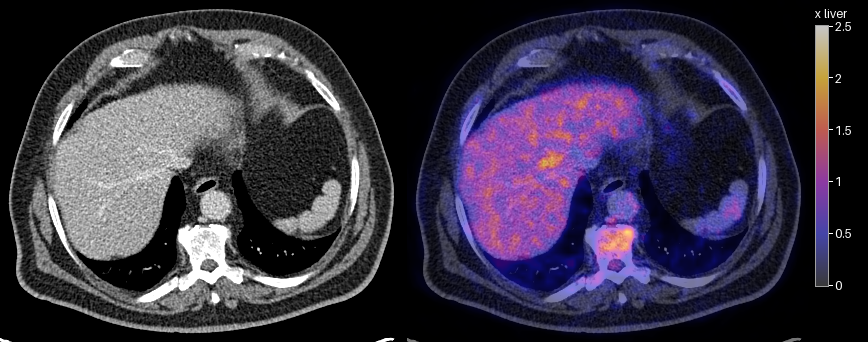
18F-FDG PET/CT, axial view; CT on the left, PET fused with CT on the right.
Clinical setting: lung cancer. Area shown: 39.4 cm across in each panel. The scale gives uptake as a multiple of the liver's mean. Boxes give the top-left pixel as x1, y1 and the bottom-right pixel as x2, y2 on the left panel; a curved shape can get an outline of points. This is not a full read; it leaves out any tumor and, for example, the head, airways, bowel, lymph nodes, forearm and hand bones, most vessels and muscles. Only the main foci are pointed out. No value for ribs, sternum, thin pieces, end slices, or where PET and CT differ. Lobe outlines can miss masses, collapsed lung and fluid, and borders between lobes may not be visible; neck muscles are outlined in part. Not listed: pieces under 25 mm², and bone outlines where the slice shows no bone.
Level of the lung bases and upper abdomen.
Liver, x1=54 y1=86 x2=232 y2=259, mean uptake on this slice 1.0 times the whole liver's mean. The left lower lobe is at outline 237,171 256,210 284,234 300,240 315,240 338,231 318,260 295,273 270,274 259,270 240,253 237,237 245,221 233,185, mean uptake 0.2 times the liver's. The right lower lobe is at outline 174,177 182,186 184,208 176,227 172,268 146,290 117,287 97,276 80,255 105,261 138,254 159,228 163,203, mean uptake 0.3 times the liver's. The right middle lobe is at x1=70 y1=100 x2=85 y2=125. Spleen, x1=276 y1=180 x2=339 y2=231, mean uptake 0.6 times the liver's. Aorta x1=200 y1=191 x2=232 y2=219: mean uptake 0.6 times the liver's. The inferior vena cava is at x1=168 y1=152 x2=190 y2=170, mean uptake 0.6 times the liver's. The left deep back muscles are at x1=217 y1=280 x2=261 y2=300, mean uptake 0.2 times the liver's. Right deep back muscles, x1=163 y1=283 x2=207 y2=308, mean uptake 0.2 times the liver's. Vertebrae (parts of two levels) x1=179 y1=224 x2=241 y2=290 and x1=213 y1=293 x2=218 y2=302: mean uptake 1.2 times the liver's. The right ribs are at x1=53 y1=104 x2=70 y2=145 and x1=50 y1=198 x2=76 y2=260 and x1=140 y1=277 x2=177 y2=300. The left ribs are at x1=310 y1=74 x2=339 y2=110 and x1=350 y1=160 x2=358 y2=214 and x1=253 y1=275 x2=306 y2=287.